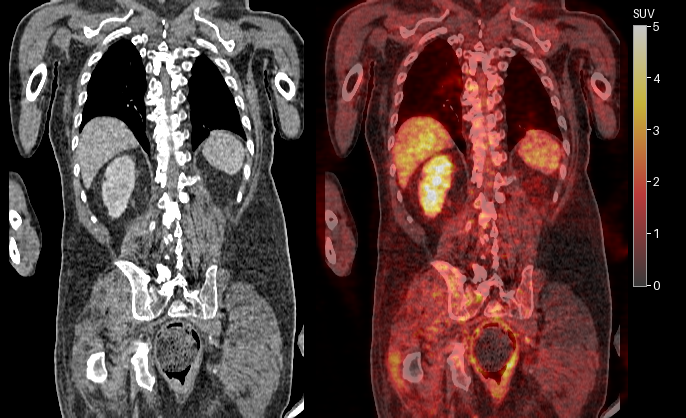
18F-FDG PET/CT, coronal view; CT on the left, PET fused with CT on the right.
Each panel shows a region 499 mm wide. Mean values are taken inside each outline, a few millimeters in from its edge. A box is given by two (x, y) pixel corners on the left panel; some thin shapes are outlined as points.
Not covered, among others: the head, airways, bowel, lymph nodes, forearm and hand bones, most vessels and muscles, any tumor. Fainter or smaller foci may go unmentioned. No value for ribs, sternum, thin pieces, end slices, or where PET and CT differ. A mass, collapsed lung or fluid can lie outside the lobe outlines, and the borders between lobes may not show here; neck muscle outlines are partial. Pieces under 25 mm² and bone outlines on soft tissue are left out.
The plane lies in the back part of the trunk.
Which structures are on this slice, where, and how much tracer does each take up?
Outlined structures:
Right kidney: (101, 156)-(134, 216); SUVmean 4.0, above the liver
Liver: (77, 116)-(138, 188); SUVmean 2.8
Left lower lobe: (188, 54)-(245, 147); SUVmean 0.6, well below the liver
Right lower lobe: (80, 41)-(148, 153); SUVmean 0.7, well below the liver
Right upper lobe: (107, 41)-(128, 51)
Spleen: (202, 131)-(245, 173); SUVmean 2.3, below the liver
Left deep back muscles: (183, 191)-(219, 276) and (167, 24)-(184, 50); SUVmean 1.1
Right deep back muscles: (146, 229)-(170, 263) and (141, 17)-(160, 46); SUVmean 1.0
Left gluteus maximus: (219, 281)-(279, 417); SUVmean 0.8
Right gluteus maximus: (79, 322)-(85, 333) and (77, 351)-(81, 353)
Left gluteus medius: (218, 268)-(231, 290)
Right gluteus medius: (83, 268)-(129, 346); SUVmean 1.5
Left ilium: (200, 264)-(217, 316); SUVmean 1.6
Left ischium: (213, 369)-(215, 372)
Right ilium: (113, 261)-(150, 320); SUVmean 2.0
Right hip bone: (130, 341)-(154, 391); SUVmean 1.4
Sacrum: outline (176, 276) (181, 276) (184, 279) (187, 283) (184, 288) (188, 292) (198, 291) (196, 292) (196, 297) (203, 304) (205, 318) (193, 314) (193, 304) (185, 299) (183, 287) (179, 282) (172, 285) (171, 293) (165, 305) (152, 318) (150, 309) (153, 302) (150, 300) (153, 299) (153, 296) (149, 291) (150, 287) (153, 291) (154, 289) (155, 291) (160, 291) (167, 277) (170, 281) and (168, 302)-(189, 316) and (155, 276)-(163, 282) and (147, 276)-(149, 280); SUVmean 1.9
Right femur: (87, 352)-(106, 383); SUVmean 0.5
Left humerus: (275, 71)-(293, 98); SUVmean 1.0
Right humerus: (26, 64)-(45, 100); SUVmean 0.7
Left scapula: outline (196, 7) (199, 18) (214, 24) (221, 39) (224, 41) (232, 39) (233, 46) (231, 51) (226, 50) (211, 25) (204, 21) (196, 20) (194, 16); SUVmean 1.2
Right scapula: outline (129, 11) (124, 21) (104, 21) (96, 35) (90, 38) (87, 38) (83, 31) (84, 26) (87, 26) (91, 30) (96, 30) (102, 21) (110, 17) (122, 19)
Vertebrae (parts of 14 levels): (163, 30)-(165, 36) and (141, 34)-(147, 42) and (157, 41)-(167, 50) and (147, 49)-(182, 65) and (154, 62)-(159, 74) and (166, 64)-(179, 76) and (171, 77)-(176, 89) and (155, 82)-(161, 96) and (171, 97)-(176, 111) and (154, 99)-(165, 113) and (155, 114)-(179, 132) and (155, 131)-(182, 151) and (157, 152)-(168, 170) and (174, 152)-(184, 164) and (157, 172)-(165, 186) and (179, 172)-(196, 186) and (179, 193)-(182, 201) and (157, 193)-(180, 226) and (183, 193)-(187, 201) and (162, 214)-(166, 224) and (150, 221)-(154, 230) and (173, 221)-(181, 235) and (168, 234)-(171, 239) and (164, 238)-(166, 243) and (175, 240)-(181, 256) and (176, 257)-(182, 269) and (160, 264)-(170, 276); SUVmean 1.8
Right ribs: outline (121, 28) (129, 28) (130, 31) (129, 33) (124, 33) (123, 35) (110, 38) (105, 44) (102, 44) (106, 37) (109, 36) (112, 32) (120, 30) and (132, 36)-(140, 44) and (140, 49)-(145, 55) and (88, 54)-(99, 65) and (146, 64)-(151, 72) and (80, 73)-(89, 83) and (149, 79)-(154, 91) and (79, 92)-(85, 104) and (149, 96)-(155, 104) and (74, 114)-(81, 126) and (72, 137)-(76, 149) and (74, 165)-(78, 175) and (80, 191)-(84, 201) and (91, 216)-(95, 220)
Left ribs: (197, 39)-(217, 53) and (185, 49)-(196, 55) and (216, 60)-(229, 72) and (182, 62)-(190, 70) and (179, 75)-(185, 85) and (226, 77)-(236, 89) and (178, 92)-(184, 102) and (235, 97)-(243, 110) and (180, 111)-(185, 119) and (242, 116)-(249, 130) and (183, 131)-(187, 138) and (247, 141)-(252, 155) and (185, 152)-(189, 160) and (244, 165)-(249, 177) and (237, 193)-(241, 201)
On PET there is increased uptake at (108, 186)-(120, 209), (115, 161)-(134, 173) and (116, 176)-(125, 185), in or next to the right kidney (highest among them: peak above SUV 5, the top of the scale).